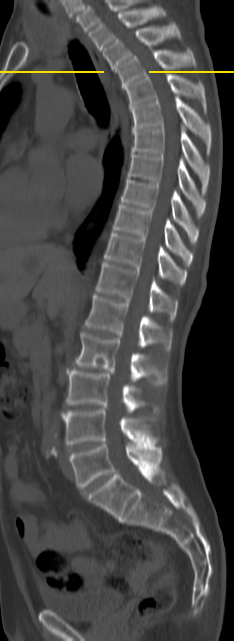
Sagittal CT along the spine; the yellow line, broken over the vertebra, marks the level of the next picture.
The slice is at T4.
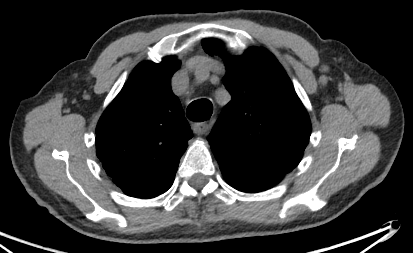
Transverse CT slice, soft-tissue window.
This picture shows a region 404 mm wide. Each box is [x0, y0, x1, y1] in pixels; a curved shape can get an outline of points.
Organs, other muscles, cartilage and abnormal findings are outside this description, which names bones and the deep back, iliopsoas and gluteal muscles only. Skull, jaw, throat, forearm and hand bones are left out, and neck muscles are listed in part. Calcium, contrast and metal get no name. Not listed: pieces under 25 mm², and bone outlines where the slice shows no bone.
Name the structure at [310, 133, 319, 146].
Left 3rd rib.
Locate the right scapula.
Outline 54,150 68,153 70,176 99,206 124,217 125,225 120,225 113,217 95,220 87,216 93,210 93,205 70,180 65,162 53,156.
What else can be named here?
Right deep back muscles: [169, 199, 195, 220]
Sternum: [173, 24, 238, 50]
Left 5th rib: outline 215,174 229,187 241,193 264,192 281,186 284,191 272,198 239,199 222,188
Left deep back muscles: [204, 197, 231, 218]
Left 4th rib: [297, 158, 309, 175]
Right 2nd rib: [103, 77, 124, 107]
Part of T5: [165, 195, 181, 209] and [217, 191, 234, 203] and [180, 183, 195, 193] and [202, 181, 216, 193]
Right 5th rib: outline 178,175 178,187 163,204 127,205 113,196 113,193 117,193 131,198 155,198 165,193
Right 3rd rib: [85, 134, 94, 147]
T4 vertebra: [179, 141, 214, 176]
Left scapula: outline 353,136 356,136 353,147 341,153 335,169 317,189 324,204 313,209 305,203 295,203 281,215 287,200 311,188 333,167 338,156 339,139
Left 2nd rib: [295, 83, 311, 110]
Right 4th rib: [88, 161, 99, 179]